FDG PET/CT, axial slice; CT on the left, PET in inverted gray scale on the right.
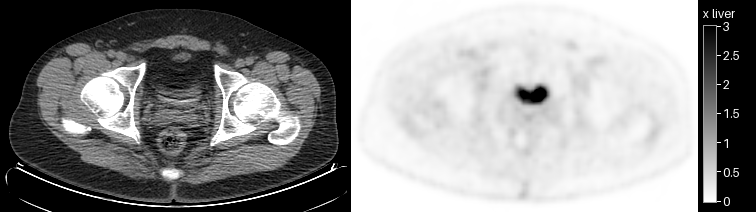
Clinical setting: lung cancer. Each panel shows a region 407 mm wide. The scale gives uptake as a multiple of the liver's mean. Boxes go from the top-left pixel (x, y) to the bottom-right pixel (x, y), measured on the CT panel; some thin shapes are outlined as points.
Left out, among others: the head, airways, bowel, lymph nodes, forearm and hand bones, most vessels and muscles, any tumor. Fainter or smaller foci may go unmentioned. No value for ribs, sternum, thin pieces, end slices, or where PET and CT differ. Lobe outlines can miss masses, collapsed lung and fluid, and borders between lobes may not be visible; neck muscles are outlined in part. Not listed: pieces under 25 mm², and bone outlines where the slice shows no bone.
Pelvic level.
Anatomy and uptake:
Urinary bladder: (175, 99) to (194, 107) and (189, 87) to (199, 96)
Left femoral artery: (245, 57) to (253, 64)
Right external iliac or femoral artery: (108, 50) to (114, 57)
Left femoral vein: (234, 59) to (244, 67)
Right external iliac or femoral vein: (116, 52) to (125, 61)
Left gluteus maximus: (192, 146) to (291, 182); mean uptake 0.2 times the liver's
Right gluteus maximus: (66, 139) to (148, 178); mean uptake 0.2 times the liver's
Right gluteus medius: (39, 83) to (65, 130); mean uptake 0.3 times the liver's
Right gluteus minimus: (63, 98) to (75, 119)
Left iliopsoas: (251, 62) to (276, 81); mean uptake 0.2 times the liver's
Right iliopsoas: (81, 51) to (110, 69); mean uptake 0.3 times the liver's
Left hip bone around the acetabulum: (211, 66) to (254, 145); mean uptake 0.4 times the liver's
Right hip bone around the acetabulum: (98, 64) to (144, 141); mean uptake 0.5 times the liver's
Coccyx or lowest sacrum: (162, 170) to (180, 178)
Left femur: (234, 82) to (299, 144); mean uptake 0.1 times the liver's
Right femur: (80, 76) to (123, 117) and (64, 120) to (88, 133); mean uptake 0.2 times the liver's
Increased uptake in or close to the urinary bladder lies at (166, 86) to (196, 103); peak over 3 x liver, where the scale ends.